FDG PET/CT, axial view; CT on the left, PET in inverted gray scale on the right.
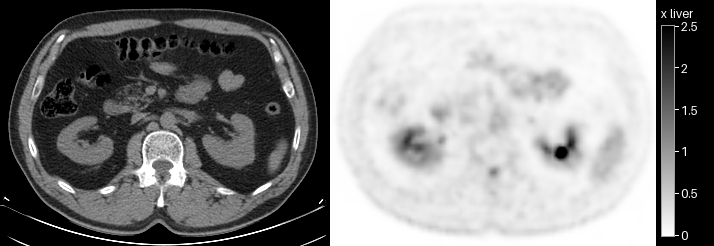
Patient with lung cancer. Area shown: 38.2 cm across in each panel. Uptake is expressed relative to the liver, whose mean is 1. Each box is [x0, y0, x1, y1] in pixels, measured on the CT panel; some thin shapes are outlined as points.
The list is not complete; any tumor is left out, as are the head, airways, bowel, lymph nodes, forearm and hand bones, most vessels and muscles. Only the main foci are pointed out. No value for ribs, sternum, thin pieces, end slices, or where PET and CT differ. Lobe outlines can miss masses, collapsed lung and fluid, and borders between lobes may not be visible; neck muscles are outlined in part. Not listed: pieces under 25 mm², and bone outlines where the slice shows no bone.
The slice passes through the abdomen.
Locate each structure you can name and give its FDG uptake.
[{"structure": "left kidney", "location": "[202, 113, 254, 167]", "uptake": "mean uptake 1.3 times the liver's"}, {"structure": "right kidney", "location": "[57, 117, 113, 164]", "uptake": "mean uptake 1.1 times the liver's"}, {"structure": "pancreas", "location": "[126, 89, 150, 110]"}, {"structure": "spleen", "location": "[269, 140, 287, 173]"}, {"structure": "aorta", "location": "[160, 112, 175, 128]"}, {"structure": "inferior vena cava", "location": "[132, 112, 145, 121]"}, {"structure": "left deep back muscles", "location": "[168, 181, 237, 223]", "uptake": "mean uptake 0.2 times the liver's"}, {"structure": "right deep back muscles", "location": "[82, 184, 154, 220]", "uptake": "mean uptake 0.2 times the liver's"}, {"structure": "left psoas", "location": "[187, 141, 197, 164]"}, {"structure": "right psoas", "location": "[127, 136, 139, 162]"}, {"structure": "vertebrae (parts of two levels)", "location": "[133, 131, 185, 186] and [148, 177, 155, 184] and [168, 177, 176, 184] and [157, 191, 162, 206]", "uptake": "mean uptake 0.3 times the liver's"}, {"structure": "right ribs", "location": "[32, 87, 39, 95] and [29, 139, 35, 156] and [58, 181, 73, 192] and [99, 186, 113, 193]"}, {"structure": "left ribs", "location": "[285, 90, 292, 97] and [293, 128, 299, 148] and [253, 183, 270, 194] and [217, 188, 234, 193]"}]
On PET there is increased uptake at [225, 147, 237, 158] and [238, 141, 242, 146], in or next to the left kidney (highest among them: peak above 2.5 times the liver's mean, the top of the scale).